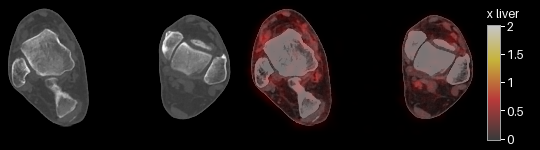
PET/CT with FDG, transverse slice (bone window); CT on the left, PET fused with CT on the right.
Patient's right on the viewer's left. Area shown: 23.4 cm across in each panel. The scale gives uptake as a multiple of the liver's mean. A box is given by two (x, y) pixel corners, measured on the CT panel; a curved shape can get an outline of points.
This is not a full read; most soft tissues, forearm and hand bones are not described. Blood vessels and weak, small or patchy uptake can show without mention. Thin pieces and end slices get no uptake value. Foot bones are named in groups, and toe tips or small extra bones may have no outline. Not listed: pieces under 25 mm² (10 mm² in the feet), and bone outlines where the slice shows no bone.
Ankle or foot level.
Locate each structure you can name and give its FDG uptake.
Left fibula (203, 54)-(227, 83): about 0.1 x liver. Right fibula (11, 56)-(32, 86): about 0.1 x liver. Left tibia (163, 30)-(185, 58) and (194, 37)-(216, 55): about 0.1 x liver. Left tarsal bones, (169, 37)-(214, 78), about 0.1 x liver. Right tarsal bones (22, 28)-(78, 118): about 0.1 x liver.